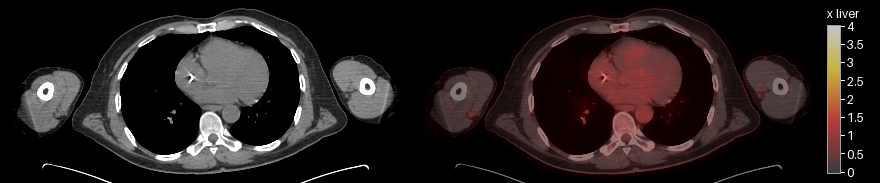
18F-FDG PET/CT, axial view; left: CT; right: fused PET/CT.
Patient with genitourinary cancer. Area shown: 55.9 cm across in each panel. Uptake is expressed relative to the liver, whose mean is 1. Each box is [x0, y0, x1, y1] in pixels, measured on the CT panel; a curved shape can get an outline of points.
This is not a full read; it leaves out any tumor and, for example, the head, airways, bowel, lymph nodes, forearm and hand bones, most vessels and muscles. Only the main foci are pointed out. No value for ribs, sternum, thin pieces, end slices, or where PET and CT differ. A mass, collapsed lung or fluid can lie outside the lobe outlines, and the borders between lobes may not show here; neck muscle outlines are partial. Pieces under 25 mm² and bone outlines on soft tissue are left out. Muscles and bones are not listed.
Thoracic level.
| Structure | Location | Uptake |
|---|---|---|
| lower lobe of the left lung | [230, 67, 298, 145] | about 0.2 x liver |
| lower lobe of the right lung | [120, 76, 200, 154] | about 0.2 x liver |
| middle lobe of the right lung | [123, 33, 208, 85] | about 0.1 x liver |
| upper lobe of the left lung | outline 240,27 252,27 276,38 287,50 295,66 282,67 270,75 267,59 256,48 214,34 | about 0.1 x liver |
| heart muscle | outline 243,47 257,48 264,55 269,68 266,88 257,98 248,102 239,97 248,96 258,87 262,77 259,59 252,53 246,53 232,67 219,69 228,58 | about 0.6 x liver |
| left atrium | [196, 83, 238, 102] | about 0.9 x liver |
| right atrium | [174, 53, 204, 95] | about 0.8 x liver |
| left ventricle | [215, 54, 261, 96] | about 0.7 x liver |
| right ventricle | [200, 39, 242, 69] | about 0.7 x liver |
| aorta | [221, 105, 239, 123] | about 0.9 x liver |